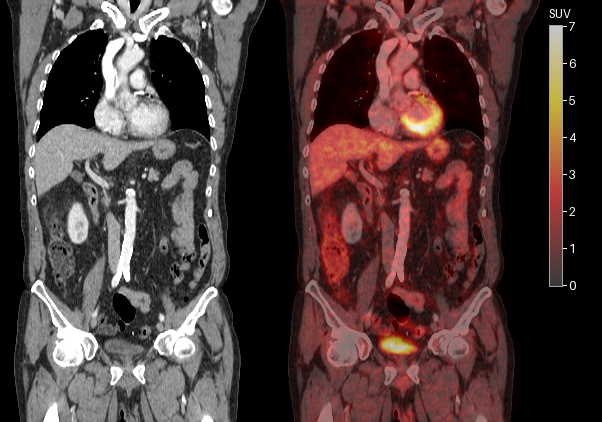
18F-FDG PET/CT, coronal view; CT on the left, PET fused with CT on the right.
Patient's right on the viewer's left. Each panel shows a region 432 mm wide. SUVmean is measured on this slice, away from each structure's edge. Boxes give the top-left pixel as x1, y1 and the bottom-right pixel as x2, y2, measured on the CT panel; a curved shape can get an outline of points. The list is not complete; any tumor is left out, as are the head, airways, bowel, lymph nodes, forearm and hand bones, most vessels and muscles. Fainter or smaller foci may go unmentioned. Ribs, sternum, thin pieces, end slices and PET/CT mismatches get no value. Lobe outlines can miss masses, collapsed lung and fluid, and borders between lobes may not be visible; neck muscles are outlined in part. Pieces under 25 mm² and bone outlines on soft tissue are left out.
The plane lies in the middle of the trunk.
[{"structure": "urinary bladder", "location": "x1=105 y1=339 x2=142 y2=353", "uptake": "peak over SUV 7, where the scale ends"}, {"structure": "gallbladder", "location": "x1=70 y1=173 x2=79 y2=179"}, {"structure": "right kidney", "location": "x1=68 y1=203 x2=87 y2=243"}, {"structure": "liver", "location": "x1=35 y1=124 x2=154 y2=196", "uptake": "SUVmean about 2.7"}, {"structure": "left lower lobe", "location": "x1=172 y1=116 x2=208 y2=140", "uptake": "SUVmean about 0.1"}, {"structure": "right lower lobe", "location": "x1=37 y1=113 x2=93 y2=140", "uptake": "SUVmean about 0.5"}, {"structure": "right middle lobe", "location": "x1=40 y1=83 x2=99 y2=117", "uptake": "SUVmean about 0.4"}, {"structure": "left upper lobe", "location": "x1=150 y1=36 x2=205 y2=121", "uptake": "SUVmean about 0.5"}, {"structure": "right upper lobe", "location": "x1=47 y1=30 x2=107 y2=87", "uptake": "SUVmean about 0.5"}, {"structure": "pancreas", "location": "x1=147 y1=171 x2=158 y2=181 and x1=101 y1=191 x2=109 y2=205", "uptake": "SUVmean about 1.6"}, {"structure": "stomach", "location": "x1=152 y1=139 x2=175 y2=160", "uptake": "SUVmean about 2.7"}, {"structure": "left thyroid lobe", "location": "x1=132 y1=0 x2=150 y2=20"}, {"structure": "right thyroid lobe", "location": "x1=117 y1=0 x2=131 y2=18"}, {"structure": "myocardium", "location": "outline 150,99 159,101 167,109 168,127 163,134 156,138 134,136 127,128 129,122 134,129 141,133 154,133 162,125 162,113 154,106 146,104", "uptake": "SUVmean about 3.3"}, {"structure": "left atrium", "location": "x1=129 y1=103 x2=143 y2=119"}, {"structure": "right atrium", "location": "x1=94 y1=96 x2=123 y2=134", "uptake": "SUVmean about 1.5"}, {"structure": "left ventricle", "location": "x1=130 y1=105 x2=162 y2=132", "uptake": "SUVmean about 4.2"}, {"structure": "aorta", "location": "x1=116 y1=49 x2=142 y2=108 and x1=120 y1=191 x2=136 y2=265", "uptake": "SUVmean about 1.6"}, {"structure": "left common iliac artery", "location": "x1=124 y1=266 x2=128 y2=280"}, {"structure": "left iliac artery", "location": "x1=159 y1=313 x2=163 y2=320"}, {"structure": "right common iliac artery", "location": "x1=112 y1=266 x2=123 y2=286"}, {"structure": "right iliac artery", "location": "x1=92 y1=309 x2=97 y2=316"}, {"structure": "left iliac or femoral vein", "location": "x1=157 y1=321 x2=163 y2=331"}, {"structure": "right iliac vein", "location": "x1=90 y1=317 x2=95 y2=327"}, {"structure": "inferior vena cava", "location": "x1=106 y1=212 x2=119 y2=269", "uptake": "SUVmean about 1.1"}, {"structure": "portal and splenic vein", "location": "outline 86,159 89,159 88,166 90,170 96,176 104,180 109,187 100,187 85,172 and x1=141 y1=174 x2=145 y2=179"}, {"structure": "pulmonary artery", "location": "x1=129 y1=69 x2=144 y2=89", "uptake": "SUVmean about 1.8"}, {"structure": "left gluteus medius", "location": "x1=215 y1=321 x2=220 y2=327"}, {"structure": "right gluteus medius", "location": "x1=24 y1=304 x2=39 y2=348", "uptake": "SUVmean about 1.1"}, {"structure": "left gluteus minimus", "location": "x1=200 y1=302 x2=215 y2=338", "uptake": "SUVmean about 0.9"}, {"structure": "right gluteus minimus", "location": "x1=37 y1=298 x2=50 y2=338", "uptake": "SUVmean about 1.1"}, {"structure": "left iliopsoas", "location": "x1=165 y1=293 x2=201 y2=327 and x1=186 y1=349 x2=201 y2=376", "uptake": "SUVmean about 1.0"}, {"structure": "right iliopsoas", "location": "outline 98,263 101,264 101,271 97,297 89,313 86,327 82,331 74,327 63,316 49,297 49,293 56,296 68,308 81,309 85,281 and x1=58 y1=371 x2=68 y2=385", "uptake": "SUVmean about 1.0"}, {"structure": "left hip bone around the acetabulum", "location": "outline 208,287 214,287 215,295 208,300 203,312 197,317 191,333 186,331 179,333 170,353 157,352 154,348 154,343 158,334 166,330 175,330 177,332 191,311 198,305 202,294", "uptake": "SUVmean about 0.9"}, {"structure": "left pubic bone", "location": "x1=132 y1=364 x2=144 y2=383", "uptake": "SUVmean about 1.0"}, {"structure": "right ilium and acetabulum", "location": "outline 37,279 41,281 48,297 65,320 77,330 92,334 97,343 97,352 93,354 93,357 87,359 83,347 80,348 76,342 62,340 61,337 57,337 58,328 51,320 51,311 44,300 31,290", "uptake": "SUVmean about 1.0"}, {"structure": "right pubic bone", "location": "x1=110 y1=366 x2=122 y2=383", "uptake": "SUVmean about 0.9"}, {"structure": "left clavicle", "location": "x1=139 y1=8 x2=167 y2=33", "uptake": "SUVmean about 0.8"}, {"structure": "right clavicle", "location": "x1=101 y1=2 x2=124 y2=27", "uptake": "SUVmean about 0.9"}, {"structure": "left femur", "location": "x1=174 y1=336 x2=194 y2=359 and x1=201 y1=414 x2=212 y2=421", "uptake": "SUVmean about 0.7"}, {"structure": "right femur", "location": "x1=53 y1=339 x2=82 y2=367 and x1=43 y1=401 x2=58 y2=421", "uptake": "SUVmean about 0.7"}, {"structure": "left humerus", "location": "x1=212 y1=0 x2=231 y2=14", "uptake": "SUVmean about 0.9"}, {"structure": "right ribs", "location": "x1=90 y1=21 x2=102 y2=29 and x1=68 y1=36 x2=75 y2=42 and x1=52 y1=51 x2=59 y2=59 and x1=45 y1=64 x2=50 y2=72 and x1=39 y1=81 x2=45 y2=91 and x1=37 y1=99 x2=41 y2=110 and x1=33 y1=120 x2=38 y2=134 and x1=29 y1=146 x2=34 y2=157 and x1=29 y1=167 x2=33 y2=177 and x1=31 y1=195 x2=36 y2=203"}, {"structure": "left ribs", "location": "x1=157 y1=26 x2=171 y2=37 and x1=182 y1=43 x2=189 y2=52 and x1=194 y1=58 x2=201 y2=67 and x1=202 y1=75 x2=207 y2=85 and x1=204 y1=96 x2=210 y2=108 and x1=208 y1=114 x2=214 y2=127 and x1=210 y1=137 x2=215 y2=149 and x1=210 y1=165 x2=215 y2=175 and x1=206 y1=188 x2=210 y2=196 and x1=208 y1=208 x2=211 y2=215"}]